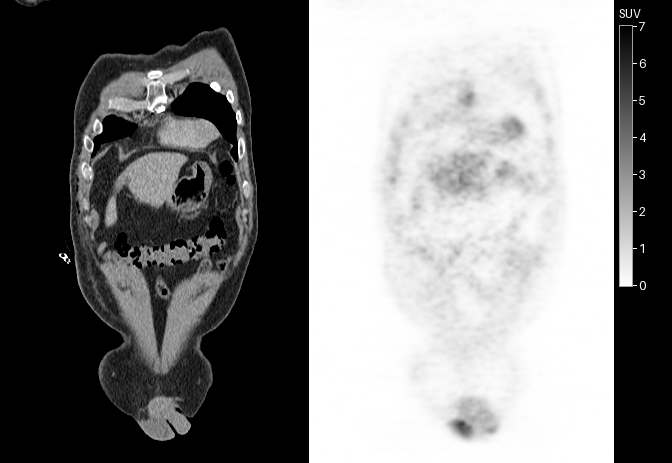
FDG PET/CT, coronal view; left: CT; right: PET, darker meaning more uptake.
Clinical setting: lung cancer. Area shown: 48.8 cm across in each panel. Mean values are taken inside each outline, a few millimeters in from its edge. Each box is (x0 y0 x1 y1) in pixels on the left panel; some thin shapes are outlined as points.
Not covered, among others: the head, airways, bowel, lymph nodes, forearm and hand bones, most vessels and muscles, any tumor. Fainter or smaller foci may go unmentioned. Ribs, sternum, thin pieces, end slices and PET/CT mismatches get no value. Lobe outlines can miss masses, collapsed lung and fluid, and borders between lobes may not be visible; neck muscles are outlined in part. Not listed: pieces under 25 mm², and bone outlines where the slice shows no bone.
The plane lies in the front part of the trunk.
Liver, (106 152 186 226), SUVmean 2.1. Right middle lobe, (93 116 133 155), SUVmean 0.7, well below the liver. Left upper lobe (172 84 236 156): SUVmean 0.3, well below the liver. Stomach, (165 161 211 213), SUVmean 0.9, below the liver. Myocardium, (193 118 218 141), SUVmean 2.2, similar to the liver. The right ventricle is at (159 116 206 149), SUVmean 1.3, below the liver. Sternum: (146 71 165 113). The right ribs are at (93 120 101 132) and (85 137 87 147) and (82 163 91 175). Left ribs at (210 82 219 91) and (226 92 232 102) and (236 111 239 123) and (238 141 244 158) and (243 182 249 186).
There is also increased uptake at (147 422 159 432) (peak SUV 5.4 in this picture), outside the named organs.